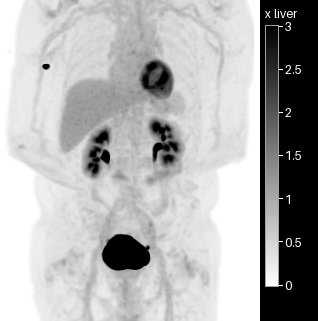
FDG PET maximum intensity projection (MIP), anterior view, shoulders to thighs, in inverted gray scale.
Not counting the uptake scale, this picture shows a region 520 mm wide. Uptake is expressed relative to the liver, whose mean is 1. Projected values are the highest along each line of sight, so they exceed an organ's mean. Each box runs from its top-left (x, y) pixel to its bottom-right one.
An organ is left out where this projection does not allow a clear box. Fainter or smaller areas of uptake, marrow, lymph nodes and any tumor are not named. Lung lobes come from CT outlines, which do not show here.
| Structure | Location | Uptake |
|---|---|---|
| heart | (107, 51) to (174, 101) | peak above 3 times the liver's mean, the top of the scale |
| liver | (59, 79) to (150, 158) | projected value about 1.1 x the liver's mean |
| left kidney | (145, 111) to (186, 173) | peak above 3 times the liver's mean, the top of the scale |
| right kidney | (79, 123) to (114, 187) | peak above 3 times the liver's mean, the top of the scale |
| urinary bladder | (101, 233) to (150, 272) | peak above 3 times the liver's mean, the top of the scale |
Focal uptake in or next to an arm or hand, at (42, 63) to (49, 69): peak above 3 times the liver's mean, the top of the scale.